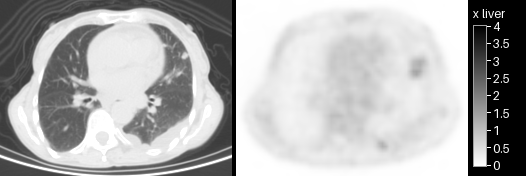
FDG PET/CT, axial view (lung window); CT on the left, PET in inverted gray scale on the right.
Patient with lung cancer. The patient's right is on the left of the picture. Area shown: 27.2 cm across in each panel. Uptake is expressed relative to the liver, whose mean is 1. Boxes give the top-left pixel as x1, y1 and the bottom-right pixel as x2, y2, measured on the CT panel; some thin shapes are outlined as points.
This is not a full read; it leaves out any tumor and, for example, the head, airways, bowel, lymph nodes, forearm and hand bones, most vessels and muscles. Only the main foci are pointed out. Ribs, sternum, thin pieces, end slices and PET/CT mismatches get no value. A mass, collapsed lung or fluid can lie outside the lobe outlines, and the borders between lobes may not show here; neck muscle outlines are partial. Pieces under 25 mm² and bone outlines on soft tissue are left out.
Thoracic level.
Left lower lobe, x1=122 y1=91 x2=192 y2=145, mean uptake 0.3 times the liver's. The right lower lobe is at x1=38 y1=86 x2=101 y2=152, mean uptake 0.3 times the liver's. The right middle lobe is at x1=38 y1=26 x2=94 y2=97, mean uptake 0.3 times the liver's. The left upper lobe is at x1=145 y1=23 x2=192 y2=94, mean uptake 0.4 times the liver's. The right upper lobe is at x1=85 y1=25 x2=111 y2=34. The left atrium is at x1=100 y1=72 x2=137 y2=95, mean uptake 0.8 times the liver's. Right atrium at x1=88 y1=43 x2=97 y2=65. The aorta is at x1=98 y1=37 x2=128 y2=66 and x1=112 y1=103 x2=132 y2=122, mean uptake 0.8 times the liver's. The main pulmonary artery is at x1=132 y1=38 x2=152 y2=62, mean uptake 0.8 times the liver's. The left deep back muscles are at x1=108 y1=148 x2=139 y2=162, mean uptake 0.3 times the liver's. The right deep back muscles are at x1=79 y1=150 x2=100 y2=163, mean uptake 0.3 times the liver's. The left scapula is at x1=184 y1=106 x2=210 y2=142. Right scapula: x1=18 y1=107 x2=38 y2=143. Sternum: x1=104 y1=13 x2=135 y2=22. The vertebrae (parts of two levels) are at x1=88 y1=111 x2=115 y2=146 and x1=98 y1=144 x2=113 y2=153. Right ribs: x1=39 y1=70 x2=42 y2=82 and x1=33 y1=96 x2=37 y2=106 and x1=33 y1=111 x2=37 y2=124 and x1=38 y1=128 x2=43 y2=140 and x1=71 y1=134 x2=89 y2=153 and x1=48 y1=149 x2=59 y2=157. Left ribs: x1=193 y1=67 x2=196 y2=95 and x1=190 y1=107 x2=195 y2=121 and x1=182 y1=125 x2=187 y2=134 and x1=115 y1=129 x2=128 y2=143 and x1=168 y1=136 x2=178 y2=150 and x1=147 y1=148 x2=163 y2=154.